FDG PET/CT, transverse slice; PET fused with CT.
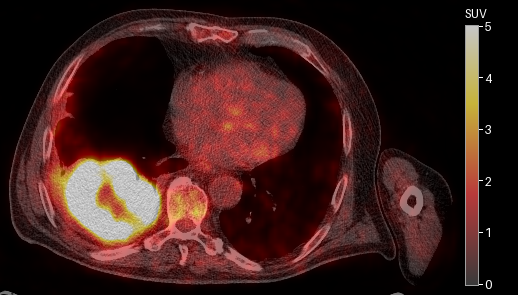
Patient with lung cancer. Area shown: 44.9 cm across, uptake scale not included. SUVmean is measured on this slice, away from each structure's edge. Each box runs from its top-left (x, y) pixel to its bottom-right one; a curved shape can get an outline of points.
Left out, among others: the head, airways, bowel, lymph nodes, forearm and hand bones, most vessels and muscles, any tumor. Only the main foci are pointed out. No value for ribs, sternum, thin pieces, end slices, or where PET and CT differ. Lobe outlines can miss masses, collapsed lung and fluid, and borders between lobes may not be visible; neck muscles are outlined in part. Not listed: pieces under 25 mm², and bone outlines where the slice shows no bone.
Chest.
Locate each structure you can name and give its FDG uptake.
Left lower lobe (220, 165) to (335, 258): SUVmean 0.5. The right lower lobe is at (55, 113) to (185, 177), SUVmean 0.5. The right middle lobe is at (66, 38) to (171, 127), SUVmean 0.2. The left upper lobe is at (252, 47) to (342, 172), SUVmean 0.3. The myocardium is at outline (274, 81) (293, 82) (304, 91) (308, 102) (307, 121) (292, 149) (267, 163) (251, 164) (245, 158) (275, 148) (291, 134) (299, 117) (299, 99) (292, 90) (277, 87) (244, 112) (222, 117) (222, 113) (260, 85), SUVmean 1.2. Left atrium (194, 128) to (245, 164): SUVmean 1.4. The right atrium is at (168, 75) to (215, 143), SUVmean 1.0. Left ventricle (222, 88) to (299, 157): SUVmean 1.3. Right ventricle, (199, 62) to (278, 112), SUVmean 1.1. Aorta, (209, 175) to (242, 207), SUVmean 1.1. The left deep back muscles are at (188, 245) to (228, 271), SUVmean 1.0. Right deep back muscles (137, 242) to (178, 266): SUVmean 0.7. Left humerus (400, 185) to (422, 215): SUVmean 0.6. The sternum is at (196, 25) to (235, 42). Vertebrae (parts of two levels), (148, 178) to (216, 254) and (179, 244) to (187, 261), SUVmean 2.2. The right ribs are at outline (79, 58) (78, 64) (74, 68) (67, 86) (62, 91) (61, 97) (55, 98) (54, 101) (55, 90) (59, 86) (63, 75) (69, 65) and (43, 130) to (51, 160) and (39, 184) to (56, 227) and (144, 238) to (149, 247) and (92, 244) to (139, 260). Left ribs at (302, 50) to (327, 75) and (343, 113) to (350, 154) and (331, 178) to (345, 212) and outline (323, 227) (328, 227) (328, 229) (319, 243) (304, 257) (293, 261) (302, 254) (303, 247) and outline (217, 238) (223, 243) (223, 253) (227, 252) (230, 247) (243, 258) (258, 265) (259, 269) (240, 266) (236, 261) (219, 252) (214, 240).
An area of increased uptake lies in the chest, right of the midline, next to the right lower lobe, covering (52, 157) to (161, 244); peak above SUV 5, the top of the scale.